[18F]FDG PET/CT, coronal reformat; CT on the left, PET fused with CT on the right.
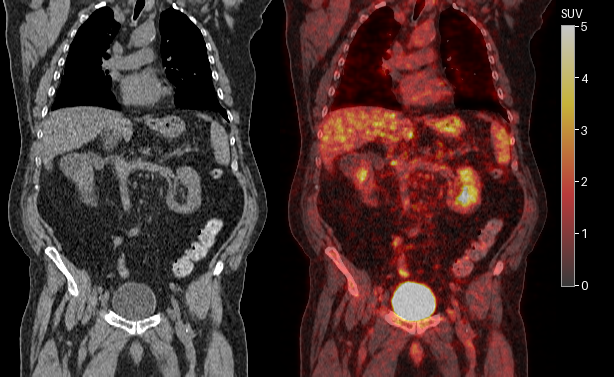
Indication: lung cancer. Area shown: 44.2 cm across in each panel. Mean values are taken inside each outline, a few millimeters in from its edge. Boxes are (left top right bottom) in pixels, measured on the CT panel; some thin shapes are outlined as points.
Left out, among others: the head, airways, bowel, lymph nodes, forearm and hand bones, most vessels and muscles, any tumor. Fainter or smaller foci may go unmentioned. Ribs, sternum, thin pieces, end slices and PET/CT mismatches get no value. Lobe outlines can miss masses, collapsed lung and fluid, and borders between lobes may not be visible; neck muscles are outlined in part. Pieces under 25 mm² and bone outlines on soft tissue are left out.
The plane lies in the middle of the trunk.
Anatomy and uptake:
Left adrenal: (159 158 164 160)
Right adrenal: (103 139 111 149)
Bladder: (112 285 155 320); peak above the display maximum of SUV 5
Left kidney: (166 165 201 213); mean SUV 2.6, above the liver
Right kidney: (60 152 93 200); mean SUV 1.7, below the liver
Liver: (41 107 118 168) and (121 122 131 142); mean SUV 2.2
Lower lobe of the left lung: outline 188,103 217,103 225,111 227,119 217,110 207,110 206,108 205,110 203,108 195,110 194,108 180,108 177,106 187,105
Lower lobe of the right lung: (51 75 119 110); mean SUV 0.5, well below the liver
Middle lobe of the right lung: (65 62 109 82); mean SUV 0.7, well below the liver
Upper lobe of the left lung: (159 8 217 104); mean SUV 0.5, well below the liver
Upper lobe of the right lung: (65 8 119 67); mean SUV 0.5, well below the liver
Spleen: (197 114 229 164); mean SUV 2.2, similar to the liver
Stomach with its contents: (146 116 184 138); mean SUV 2.7; within 1 cm of its outline or inside it: SUV up to 4.4 here
Left lobe of the thyroid: (145 0 153 10)
Right lobe of the thyroid: (129 0 134 3)
Heart muscle: (162 88 168 97)
Left atrium: (120 71 159 104); mean SUV 1.4, below the liver
Aorta: (133 26 154 46); mean SUV 1.5, below the liver
Left iliac artery: (169 281 174 290)
Left femoral artery: (186 324 190 331)
Right common iliac artery: (129 218 140 235)
Right iliac artery: (113 236 121 245)
Right external iliac artery: (98 287 105 293)
Left external iliac or femoral vein: (169 294 184 333); mean SUV 1.2, below the liver
Right external iliac or femoral vein: (99 291 107 305)
IVC: (115 156 130 217) and outline 119,114 128,121 121,126 121,130 114,142 110,143 102,135 108,131 112,132; mean SUV 1.8, below the liver
Portal or splenic vein: (176 148 192 153)
Pulmonary artery: (108 49 153 68); mean SUV 1.4, below the liver
Right gluteus minimus: (49 261 61 286)
Left iliopsoas muscle: (185 268 213 318); mean SUV 0.9
Right iliopsoas muscle: (63 259 96 329); mean SUV 0.8
Left pubis: (136 313 160 333); mean SUV 2.2
Left iliac bone: (214 261 222 275)
Right iliac bone: outline 47,246 52,246 56,249 65,269 76,285 76,290 78,291 76,295 69,292 68,279 45,252; mean SUV 1.8
Right pubis: (100 311 134 333); mean SUV 2.2
Right ribs: (94 2 104 8) and (80 15 87 22) and (71 30 75 37) and (63 45 67 52) and (58 58 62 65) and (54 71 58 80) and (49 86 53 95) and (42 107 46 117) and (37 129 41 138) and (35 156 39 164)
Left ribs: (172 4 182 10) and (189 17 195 23) and (200 30 205 35) and (206 43 210 50) and (208 56 213 63) and (212 71 217 80) and (218 88 221 98) and (227 111 231 121) and (230 137 234 143) and (232 161 236 168)
On PET there is increased uptake at (177 186 193 203) and (183 171 186 173), in or next to the left kidney (brightest of these: peak above the display maximum of SUV 5).